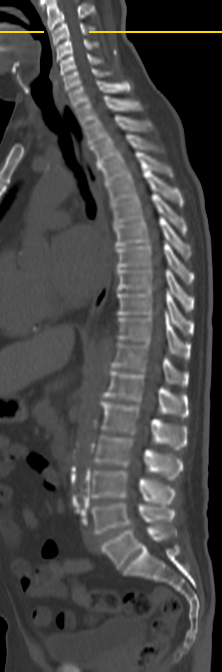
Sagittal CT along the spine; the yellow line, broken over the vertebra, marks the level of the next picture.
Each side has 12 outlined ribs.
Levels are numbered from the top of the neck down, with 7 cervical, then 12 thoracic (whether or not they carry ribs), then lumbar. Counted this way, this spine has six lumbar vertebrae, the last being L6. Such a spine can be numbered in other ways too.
Level: C3.
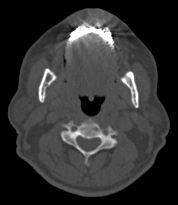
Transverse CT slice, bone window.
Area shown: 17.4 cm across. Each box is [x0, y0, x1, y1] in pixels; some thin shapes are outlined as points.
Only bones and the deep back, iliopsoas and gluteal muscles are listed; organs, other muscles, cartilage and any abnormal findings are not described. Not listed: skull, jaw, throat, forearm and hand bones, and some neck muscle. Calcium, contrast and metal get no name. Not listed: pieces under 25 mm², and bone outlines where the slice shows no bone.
C3 vertebra: outline 70,121 74,125 84,122 97,124 105,136 110,127 117,133 110,136 117,143 91,153 87,157 89,164 85,164 84,154 62,140 62,131 68,130 62,125.